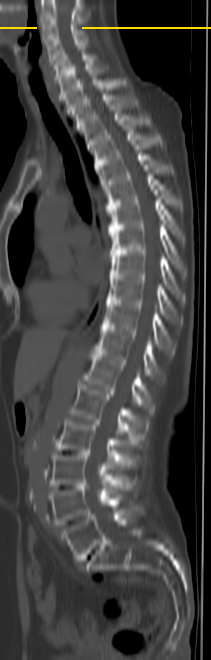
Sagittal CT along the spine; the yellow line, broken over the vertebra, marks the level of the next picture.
The slice is at C3.
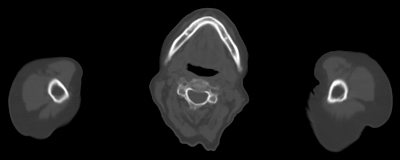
Transverse CT slice, bone window.
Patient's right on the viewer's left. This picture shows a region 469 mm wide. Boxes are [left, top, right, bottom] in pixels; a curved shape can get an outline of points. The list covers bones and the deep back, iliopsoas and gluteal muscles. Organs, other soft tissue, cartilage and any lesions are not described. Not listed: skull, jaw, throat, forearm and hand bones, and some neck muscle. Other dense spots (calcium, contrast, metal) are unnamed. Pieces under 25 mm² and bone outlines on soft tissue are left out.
On this slice:
C3: [177, 78, 218, 109]
Left humerus: [328, 78, 347, 103]
Right humerus: [47, 78, 68, 103]